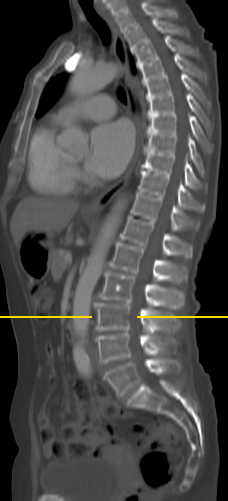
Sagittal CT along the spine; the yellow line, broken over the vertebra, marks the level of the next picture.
Level: L3.
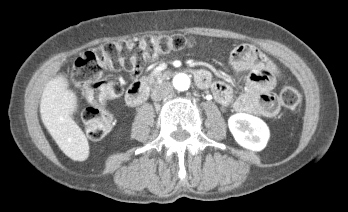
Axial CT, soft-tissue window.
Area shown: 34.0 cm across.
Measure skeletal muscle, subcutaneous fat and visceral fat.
Subcutaneous fat: 111 cm²
Visceral fat: 82 cm²
Skeletal muscle: 101 cm², mean density 32 HU